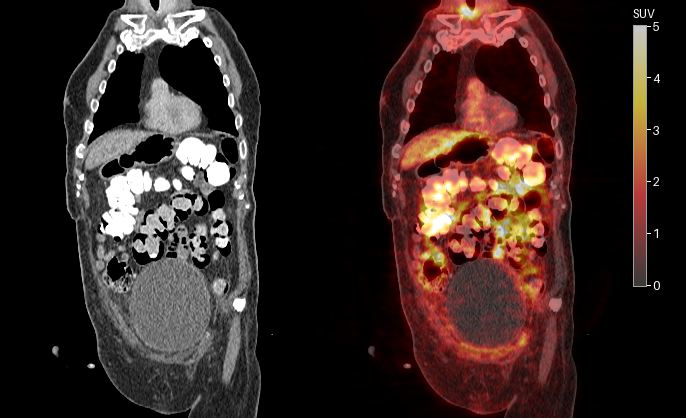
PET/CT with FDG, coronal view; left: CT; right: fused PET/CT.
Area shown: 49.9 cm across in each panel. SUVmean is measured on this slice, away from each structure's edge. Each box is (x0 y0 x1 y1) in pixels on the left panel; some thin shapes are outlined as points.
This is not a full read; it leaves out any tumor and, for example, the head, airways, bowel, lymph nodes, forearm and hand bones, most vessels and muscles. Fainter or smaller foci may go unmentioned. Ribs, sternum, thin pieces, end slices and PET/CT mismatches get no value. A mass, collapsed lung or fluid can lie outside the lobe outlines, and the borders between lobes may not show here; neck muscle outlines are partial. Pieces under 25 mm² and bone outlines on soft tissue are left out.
The plane lies in the front part of the trunk.
Liver, (84 131 153 168), mean SUV 2.9. The middle lobe of the right lung is at (89 96 138 141), mean SUV 0.4, well below the liver. The upper lobe of the left lung is at (159 39 234 132), mean SUV 0.4, well below the liver. Upper lobe of the right lung (104 52 142 96): mean SUV 0.5, well below the liver. The stomach with its contents is at (99 133 178 179), mean SUV 0.8; within 1 cm of its outline or inside it: peak above the display maximum of SUV 5. The left lobe of the thyroid is at (157 0 174 16), mean SUV 1.9, below the liver. The right lobe of the thyroid is at (140 0 156 16), overlapped by the focus. Heart muscle, (168 94 201 130), mean SUV 1.0, well below the liver. Left ventricle (175 101 196 126): mean SUV 1.5, below the liver. Right ventricle (143 86 180 132): mean SUV 1.9, below the liver. Left iliac artery: (195 281 201 295). Left iliac vein: (192 296 198 306). Pulmonary artery: (152 79 166 87). Left iliac bone at (233 298 243 310). Left clavicle (166 9 203 35): mean SUV 1.5. Right clavicle (121 15 145 35): mean SUV 1.2. Sternum at (138 28 174 48). Right ribs: (121 32 126 38) and (117 45 121 53) and (108 60 114 72) and (99 81 105 93) and (91 99 97 111) and (84 120 92 132) and (76 144 82 155). The left ribs are at (185 28 198 40) and (204 37 211 46) and (214 56 219 65) and (223 75 229 85) and (228 94 232 106) and (235 116 241 128) and (238 141 245 156).
There is a focus of increased uptake at the edge of the right lobe of the thyroid (peak above the display maximum of SUV 5), at (144 6 159 18). There is a focus of increased uptake in the lower chest or upper abdomen, left of the midline (peak above the display maximum of SUV 5), at (193 154 201 160). A focus of increased uptake lies in the lower chest or upper abdomen, left of the midline, at (210 146 216 153); SUV up to 4.8 here.
Further areas of uptake in the abdomen or pelvis: (107 210 139 233), (197 178 221 194), (180 219 193 237), (180 182 195 192), (177 246 184 256) and (116 193 125 200); brightest of these: peak above the display maximum of SUV 5.